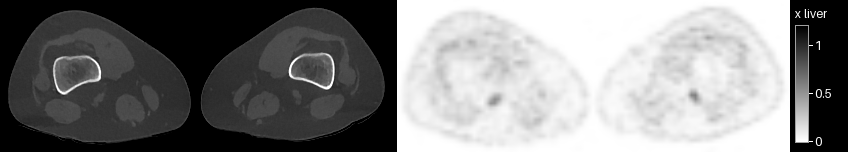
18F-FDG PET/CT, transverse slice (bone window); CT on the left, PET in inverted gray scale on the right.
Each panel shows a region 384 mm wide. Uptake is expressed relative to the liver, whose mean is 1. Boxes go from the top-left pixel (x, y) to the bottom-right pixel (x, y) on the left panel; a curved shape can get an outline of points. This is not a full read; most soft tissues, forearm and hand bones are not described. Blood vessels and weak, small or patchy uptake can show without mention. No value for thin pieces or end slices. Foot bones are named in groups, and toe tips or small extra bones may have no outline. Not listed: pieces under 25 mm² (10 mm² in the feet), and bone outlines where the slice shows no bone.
The slice passes through the thighs.
[{"structure": "left femur", "location": "(288, 52) to (335, 89)", "uptake": "mean uptake 0.1 times the liver's"}, {"structure": "right femur", "location": "(53, 55) to (101, 94)", "uptake": "mean uptake 0.1 times the liver's"}]